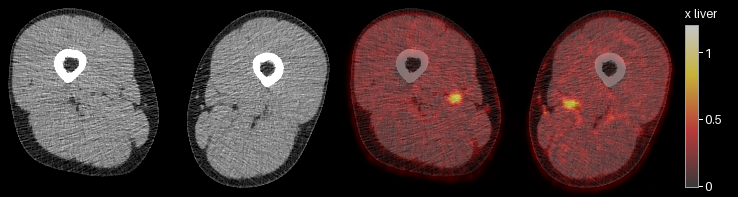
18F-FDG PET/CT, transverse slice; left: CT; right: fused PET/CT.
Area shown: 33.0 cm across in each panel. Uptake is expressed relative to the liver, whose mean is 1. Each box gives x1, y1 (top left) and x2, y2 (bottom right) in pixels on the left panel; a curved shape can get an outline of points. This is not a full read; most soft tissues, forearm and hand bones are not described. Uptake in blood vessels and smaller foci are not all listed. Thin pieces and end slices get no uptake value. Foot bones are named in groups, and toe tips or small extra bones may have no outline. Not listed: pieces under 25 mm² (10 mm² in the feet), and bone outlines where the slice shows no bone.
Thigh level.
The left femur is at x1=252 y1=52 x2=283 y2=87, mean uptake 0.1 times the liver's. Right femur x1=53 y1=48 x2=86 y2=82: mean uptake 0.1 times the liver's.